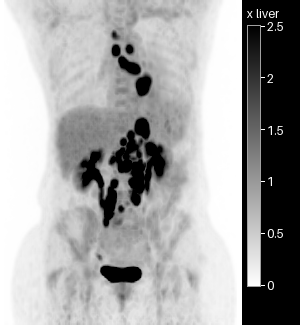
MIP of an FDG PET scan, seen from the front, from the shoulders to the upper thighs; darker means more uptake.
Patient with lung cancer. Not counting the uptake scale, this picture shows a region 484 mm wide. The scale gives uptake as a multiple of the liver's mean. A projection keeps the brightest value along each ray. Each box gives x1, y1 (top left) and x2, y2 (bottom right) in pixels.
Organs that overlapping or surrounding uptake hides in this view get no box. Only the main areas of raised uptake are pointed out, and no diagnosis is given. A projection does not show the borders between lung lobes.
Liver x1=56 y1=105 x2=170 y2=180: around 1.1 on the scale as projected. The left kidney is at x1=135 y1=137 x2=172 y2=185, peak above the display maximum of 2.5 x liver. Right kidney, x1=70 y1=147 x2=107 y2=195, peak above the display maximum of 2.5 x liver. Bladder, x1=99 y1=264 x2=143 y2=285, peak above the display maximum of 2.5 x liver.
Increased uptake in the lower chest or upper abdomen, left of the midline covers x1=125 y1=120 x2=147 y2=154 (peak above the display maximum of 2.5 x liver). Focal uptake in the chest, left of the midline, at x1=135 y1=72 x2=152 y2=97: peak above the display maximum of 2.5 x liver. Focal uptake in the chest, near the midline, at x1=117 y1=54 x2=141 y2=75: peak above the display maximum of 2.5 x liver. A focus of increased uptake lies in the chest, near the midline, at x1=110 y1=44 x2=121 y2=58; peak above the display maximum of 2.5 x liver. Focal uptake in the chest, left of the midline, at x1=124 y1=42 x2=134 y2=55: peak above the display maximum of 2.5 x liver. Focal uptake in the chest, near the midline, at x1=110 y1=29 x2=120 y2=40: up to 2.4 x liver.
There is also increased uptake at x1=109 y1=147 x2=150 y2=205, x1=97 y1=174 x2=118 y2=228, x1=117 y1=204 x2=124 y2=213 and x1=119 y1=137 x2=126 y2=145 on this projection (brightest of these: peak above the display maximum of 2.5 x liver).